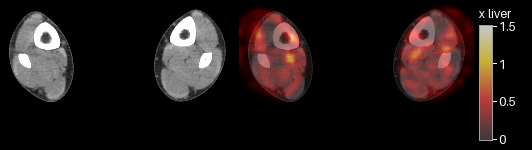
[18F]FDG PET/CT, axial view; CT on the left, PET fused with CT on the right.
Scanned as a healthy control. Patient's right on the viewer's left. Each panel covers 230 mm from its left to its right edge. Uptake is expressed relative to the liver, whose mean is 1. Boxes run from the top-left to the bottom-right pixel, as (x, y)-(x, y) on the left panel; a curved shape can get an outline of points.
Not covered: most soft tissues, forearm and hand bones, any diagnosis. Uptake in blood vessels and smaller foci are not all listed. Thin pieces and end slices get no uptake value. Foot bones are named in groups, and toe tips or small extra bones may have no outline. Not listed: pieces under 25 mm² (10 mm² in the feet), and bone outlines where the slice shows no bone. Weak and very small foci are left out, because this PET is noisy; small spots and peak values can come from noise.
The slice passes through the lower legs.
[{"structure": "left fibula", "location": "(199, 52)-(211, 67)"}, {"structure": "right fibula", "location": "(19, 53)-(30, 67)"}, {"structure": "left tibia", "location": "(170, 16)-(195, 47)", "uptake": "mean uptake 0.2 times the liver's"}, {"structure": "right tibia", "location": "(34, 22)-(59, 50)", "uptake": "mean uptake 0.3 times the liver's"}]